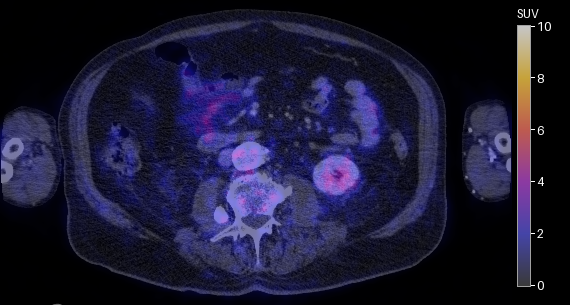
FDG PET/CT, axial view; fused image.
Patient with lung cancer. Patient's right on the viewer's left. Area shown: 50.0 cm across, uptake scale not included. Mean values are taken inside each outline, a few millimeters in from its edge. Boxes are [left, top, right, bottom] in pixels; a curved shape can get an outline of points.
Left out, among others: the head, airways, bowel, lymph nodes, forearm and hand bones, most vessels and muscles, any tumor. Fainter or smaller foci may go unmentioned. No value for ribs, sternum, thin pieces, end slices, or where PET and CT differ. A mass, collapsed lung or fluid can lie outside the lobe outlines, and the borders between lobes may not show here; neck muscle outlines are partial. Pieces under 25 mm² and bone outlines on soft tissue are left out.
Abdominal level.
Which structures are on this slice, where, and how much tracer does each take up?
On this slice:
- Left kidney: [314, 156, 357, 195]; SUVmean 2.9
- Aorta: [232, 142, 267, 168]; SUVmean 2.5
- Inferior vena cava: [218, 149, 231, 165]
- Left deep back muscles: [264, 233, 328, 273]; SUVmean 0.9
- Right deep back muscles: [186, 240, 253, 272]; SUVmean 0.9
- Left psoas: [289, 176, 317, 222]; SUVmean 0.9
- Right psoas: [194, 180, 217, 230]; SUVmean 1.1
- Vertebra: outline 254,174 281,186 283,198 271,213 248,213 239,219 252,229 274,220 271,232 260,236 257,264 254,237 250,233 241,236 238,232 236,239 233,235 221,236 216,241 211,239 233,225 237,218 226,199 229,186 240,177 and [217, 208, 225, 216]; SUVmean 2.2